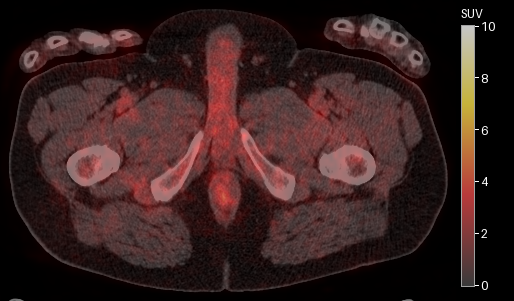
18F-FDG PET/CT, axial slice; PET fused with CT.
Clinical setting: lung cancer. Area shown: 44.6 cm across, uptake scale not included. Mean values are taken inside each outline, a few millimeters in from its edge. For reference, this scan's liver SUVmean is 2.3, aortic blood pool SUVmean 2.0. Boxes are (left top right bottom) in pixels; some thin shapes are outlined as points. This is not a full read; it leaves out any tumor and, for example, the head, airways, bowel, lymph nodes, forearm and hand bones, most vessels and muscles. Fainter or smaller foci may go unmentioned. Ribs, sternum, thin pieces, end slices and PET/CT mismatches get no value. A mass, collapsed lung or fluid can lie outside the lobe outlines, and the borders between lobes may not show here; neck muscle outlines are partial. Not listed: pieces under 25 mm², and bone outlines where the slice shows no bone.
The slice passes through the pelvis.
The left gluteus maximus is at (268 201 381 261), SUVmean 0.7. Right gluteus maximus (73 205 187 264): SUVmean 0.8. Right iliopsoas at (97 122 110 138). The left inferior pubic (ischiopubic) ramus and ischium are at outline 240,128 250,134 256,149 267,161 293,176 295,183 287,200 273,195 268,189 243,147, SUVmean 1.8. Right inferior pubic (ischiopubic) ramus and ischium, outline 199,131 202,138 181,187 169,200 156,200 151,182 182,160, SUVmean 2.0. Left femur (320 145 375 184): SUVmean 1.4. The right femur is at (67 144 119 185), SUVmean 1.5.